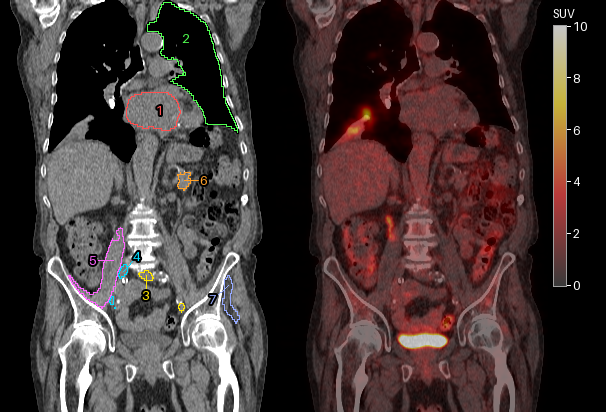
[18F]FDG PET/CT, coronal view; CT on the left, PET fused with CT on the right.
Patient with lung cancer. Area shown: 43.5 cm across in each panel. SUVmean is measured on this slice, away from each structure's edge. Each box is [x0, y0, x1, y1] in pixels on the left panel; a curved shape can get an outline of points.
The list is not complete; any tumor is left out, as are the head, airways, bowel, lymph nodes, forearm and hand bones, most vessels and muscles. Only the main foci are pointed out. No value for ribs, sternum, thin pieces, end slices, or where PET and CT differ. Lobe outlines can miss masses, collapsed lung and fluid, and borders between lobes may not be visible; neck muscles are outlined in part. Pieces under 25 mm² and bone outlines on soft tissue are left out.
The plane lies in the middle of the trunk.
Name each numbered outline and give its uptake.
1: left atrium, SUVmean 1.3
2: left upper lobe, SUVmean 0.3
3: left iliac vein, SUVmean 1.3
4: right iliac vein
5: right iliopsoas, SUVmean 0.9
6: pancreas, SUVmean 1.4
7: left gluteus minimus, SUVmean 0.7
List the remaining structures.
Left adrenal gland: [161, 169, 170, 188]
Urinary bladder: [120, 330, 170, 347]; peak above SUV 10, the top of the scale
Liver: [46, 142, 117, 224]; SUVmean 1.7
Right lower lobe: [96, 101, 133, 162] and [95, 90, 100, 93] and [48, 144, 52, 149]; SUVmean 0.5
Right middle lobe: outline 83,92 99,94 97,96 97,104 91,100 80,104 74,117 67,120 63,127 63,132 55,140 53,147 50,145 50,137 53,112 57,99 71,94 82,94; SUVmean 0.4
Right upper lobe: [56, 0, 135, 98]; SUVmean 0.3
Stomach: [166, 144, 202, 162]; SUVmean 1.5
Myocardium: [177, 107, 202, 134]; SUVmean 1.2
Left ventricle: [177, 114, 183, 126]
Aorta: [132, 135, 157, 196] and [142, 34, 160, 48]; SUVmean 1.7
Left iliac artery: [153, 272, 167, 282] and [175, 294, 181, 302]; SUVmean 1.0
Right iliac artery: [114, 281, 120, 293] and [116, 298, 118, 308]
Inferior vena cava: [114, 169, 122, 188]
Portal and splenic vein: [172, 176, 177, 184]
Pulmonary artery: [150, 58, 166, 76] and [128, 82, 140, 89]; SUVmean 1.1
Left gluteus medius: [233, 270, 249, 317]; SUVmean 0.9
Right gluteus medius: [45, 287, 60, 338]; SUVmean 0.9
Right gluteus minimus: [56, 281, 71, 336]; SUVmean 0.6
Left iliopsoas: outline 167,236 176,243 190,275 190,280 196,288 202,287 210,280 221,262 220,271 212,286 192,304 186,304 182,299 165,267 164,247 and [214, 361, 218, 370]; SUVmean 0.8
Left ilium and acetabulum: outline 229,251 233,251 239,257 223,277 218,305 219,319 218,321 202,321 195,329 189,330 188,344 184,345 181,336 181,320 189,307 201,300 210,291; SUVmean 1.1
Left inferior pubic (ischiopubic) ramus: [163, 360, 173, 377]; SUVmean 1.1
Right ilium and acetabulum: outline 54,255 60,258 67,278 78,293 89,302 94,303 108,316 113,330 113,351 109,347 107,338 104,340 94,330 77,330 74,327 74,309 67,290 57,278 48,272 48,260; SUVmean 1.0
Right inferior pubic (ischiopubic) ramus: [126, 363, 135, 381]; SUVmean 1.1
Left femur: [191, 318, 237, 411]; SUVmean 0.5
Right femur: [58, 326, 104, 411]; SUVmean 0.6
Left humerus: [227, 0, 234, 1]
Right humerus: [30, 0, 57, 14]; SUVmean 0.4
Right scapula: [39, 0, 59, 27]; SUVmean 0.8
Vertebrae (parts of four levels): [130, 199, 151, 212] and [128, 219, 158, 237] and [128, 242, 160, 259] and [130, 264, 153, 271]; SUVmean 1.4
Right ribs: [92, 0, 103, 3] and [71, 11, 80, 18] and [59, 32, 64, 42] and [54, 52, 59, 63] and [53, 73, 56, 85] and [51, 94, 56, 104] and [48, 114, 52, 128] and [43, 139, 47, 151] and [41, 165, 45, 175] and [43, 195, 49, 205]
Left ribs: [177, 4, 192, 10] and [200, 15, 209, 21] and [212, 34, 218, 44] and [217, 52, 221, 61] and [222, 75, 226, 87] and [226, 96, 232, 108] and [235, 116, 242, 130] and [240, 142, 245, 153] and [243, 169, 247, 179] and [241, 195, 246, 203]
Focal uptake in the right lung field, at [68, 107, 98, 136]: peak SUV 7.6 in this picture.
There is also increased uptake at [93, 268, 95, 271] (peak SUV 4.2 in this picture), outside the named organs. Uptake is also increased at [110, 217, 116, 237] and [166, 316, 175, 327] (brightest of these: peak SUV 5.8 in this picture).